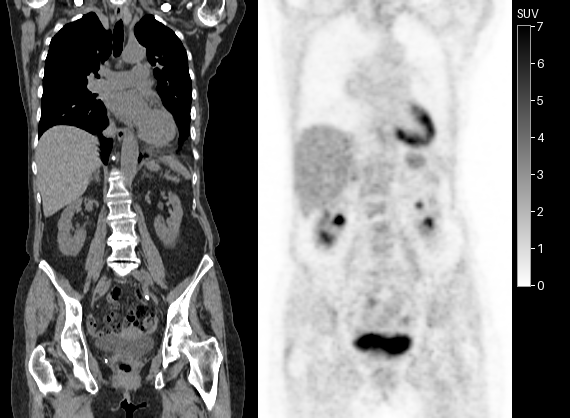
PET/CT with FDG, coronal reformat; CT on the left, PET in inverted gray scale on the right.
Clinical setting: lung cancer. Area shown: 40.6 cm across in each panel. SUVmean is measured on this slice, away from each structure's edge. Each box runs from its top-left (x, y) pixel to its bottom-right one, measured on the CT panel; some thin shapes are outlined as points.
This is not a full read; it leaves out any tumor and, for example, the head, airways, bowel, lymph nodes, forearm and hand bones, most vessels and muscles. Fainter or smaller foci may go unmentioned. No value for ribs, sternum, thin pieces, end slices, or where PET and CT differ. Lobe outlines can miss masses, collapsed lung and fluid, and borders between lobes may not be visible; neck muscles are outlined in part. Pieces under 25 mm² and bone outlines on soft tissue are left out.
The plane lies in the middle of the trunk.
Left adrenal at (142, 171) to (150, 177). Right adrenal at (90, 169) to (99, 181). Bladder, (95, 330) to (153, 357), peak above the display maximum of SUV 7. Left kidney, (153, 191) to (182, 243), mean SUV 2.7, similar to the liver. The right kidney is at (57, 199) to (84, 254) and (85, 201) to (91, 209), mean SUV 3.0, above the liver. Liver (36, 135) to (101, 216): mean SUV 2.4. Lower lobe of the left lung at (179, 137) to (182, 141). The lower lobe of the right lung is at (38, 82) to (110, 162), mean SUV 0.4, well below the liver. Middle lobe of the right lung at (71, 82) to (95, 102). Upper lobe of the left lung (134, 15) to (191, 140): mean SUV 0.4, well below the liver. The upper lobe of the right lung is at (43, 13) to (111, 83), mean SUV 0.4, well below the liver. Pancreas: (170, 176) to (177, 181). The spleen is at (159, 156) to (189, 177), mean SUV 1.3, below the liver. The stomach with its contents is at (146, 161) to (159, 170). Left lobe of the thyroid: (123, 9) to (130, 23). Heart muscle outline (153, 105) (166, 109) (171, 114) (175, 126) (173, 140) (162, 147) (156, 147) (140, 140) (137, 134) (139, 127) (151, 141) (163, 141) (169, 136) (167, 118) (160, 111) (150, 110): mean SUV 5.3, well above the liver. The left atrium is at (106, 90) to (147, 126), mean SUV 1.4, below the liver. The left ventricle is at (140, 111) to (168, 140), mean SUV 2.6, similar to the liver. The aorta is at (120, 133) to (138, 181) and (122, 45) to (144, 63), mean SUV 1.6, below the liver. Left iliac artery at outline (141, 268) (144, 268) (149, 274) (150, 278) (152, 279) (152, 284) (155, 290) (153, 290) (151, 288) (151, 285) (148, 284) (145, 280) (143, 274) (141, 273). Left iliac vein at outline (131, 270) (139, 270) (140, 273) (142, 274) (144, 280) (147, 283) (147, 290) (153, 292) (158, 300) (157, 305) (153, 303) (153, 300) (151, 299) (151, 296) (148, 293) (143, 283) (138, 278) (131, 275) (130, 273). The right iliac vein is at (92, 274) to (107, 299), mean SUV 1.0, below the liver. IVC: (103, 122) to (115, 138). The pulmonary artery is at (95, 66) to (149, 89), mean SUV 1.4, below the liver. The left gluteus medius is at (201, 268) to (221, 333), mean SUV 1.1. Right gluteus medius (26, 270) to (53, 348): mean SUV 1.1. The left gluteus minimus is at (187, 289) to (204, 336), mean SUV 1.3. The right gluteus minimus is at (49, 296) to (65, 344), mean SUV 1.4. The left psoas muscle is at (137, 217) to (164, 286) and (136, 206) to (138, 211), mean SUV 1.8. Left iliacus muscle outline (194, 272) (194, 276) (185, 290) (174, 301) (169, 303) (167, 294) (181, 279): mean SUV 1.1. The right psoas muscle is at (85, 212) to (105, 282), mean SUV 1.3. The right iliacus muscle is at (59, 279) to (80, 299), mean SUV 0.9. Left iliac bone and acetabulum outline (204, 255) (207, 255) (212, 263) (204, 275) (200, 277) (188, 298) (186, 321) (191, 333) (180, 336) (177, 339) (175, 346) (179, 349) (179, 357) (170, 361) (164, 368) (162, 365) (162, 345) (166, 331) (168, 309) (172, 302) (194, 280): mean SUV 1.4. Left ischium at (155, 373) to (163, 389). Right iliac bone, acetabulum and ischium outline (40, 261) (48, 264) (62, 290) (70, 298) (76, 300) (80, 306) (79, 329) (86, 349) (88, 372) (97, 386) (95, 393) (87, 391) (84, 382) (75, 376) (72, 362) (68, 359) (61, 346) (61, 334) (66, 320) (66, 306) (62, 296) (56, 290) (49, 277) (41, 267) (38, 267): mean SUV 1.3. Left clavicle at (161, 4) to (169, 10). The right clavicle is at (74, 0) to (81, 6). Left femur (171, 332) to (221, 410): mean SUV 1.1. Right femur (28, 345) to (59, 395): mean SUV 0.7. Left humerus (197, 0) to (223, 25): mean SUV 0.7. The right humerus is at (26, 0) to (47, 8), mean SUV 0.4. Vertebrae (parts of 7 levels) (110, 0) to (124, 3) and (111, 171) to (117, 173) and (107, 176) to (127, 196) and (107, 201) to (134, 218) and (108, 219) to (135, 239) and (107, 240) to (138, 261) and (109, 262) to (137, 275): mean SUV 2.1. Right ribs: (71, 15) to (81, 20) and (54, 24) to (61, 31) and (45, 37) to (50, 44) and (42, 52) to (46, 59) and (40, 69) to (44, 78) and (38, 86) to (42, 96) and (37, 109) to (39, 121) and (34, 135) to (37, 145) and (32, 161) to (35, 173) and (37, 195) to (39, 201). Left ribs at (154, 15) to (164, 23) and (175, 32) to (182, 38) and (186, 51) to (190, 59) and (188, 69) to (193, 80) and (192, 90) to (194, 98) and (190, 107) to (194, 119) and (191, 127) to (194, 140) and (193, 150) to (197, 158) and (193, 172) to (196, 183) and (193, 199) to (194, 209).
On PET there is increased uptake at (158, 202) to (163, 207) and (165, 217) to (174, 228), in or next to the left kidney (brightest of these: SUV up to 6.5 here). On PET there is increased uptake at (62, 231) to (73, 243) and (73, 214) to (86, 226), in or next to the right kidney (brightest of these: peak above the display maximum of SUV 7).